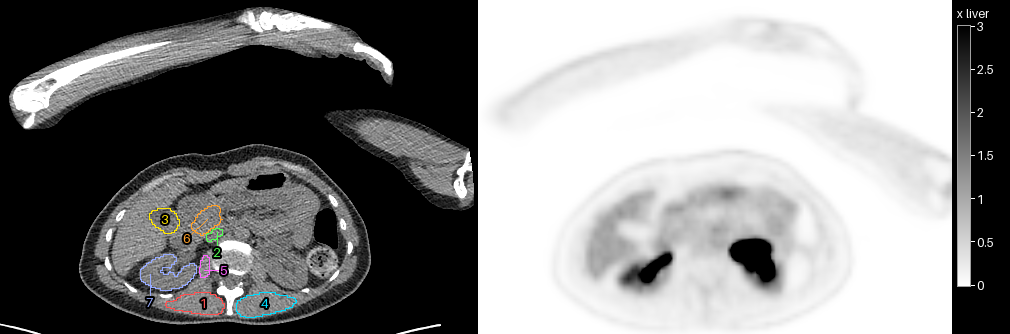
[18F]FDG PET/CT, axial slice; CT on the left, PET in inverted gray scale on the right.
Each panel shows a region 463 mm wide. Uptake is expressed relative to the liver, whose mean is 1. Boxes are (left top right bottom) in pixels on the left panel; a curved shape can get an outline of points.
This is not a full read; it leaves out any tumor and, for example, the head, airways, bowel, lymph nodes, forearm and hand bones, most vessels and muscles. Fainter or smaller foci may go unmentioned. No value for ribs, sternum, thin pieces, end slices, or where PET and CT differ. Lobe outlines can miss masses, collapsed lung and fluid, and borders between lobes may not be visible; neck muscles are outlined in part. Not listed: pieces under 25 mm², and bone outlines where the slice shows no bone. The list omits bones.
The slice passes through the abdomen.
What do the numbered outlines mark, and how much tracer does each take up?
1: right deep back muscles, mean uptake 0.2 times the liver's
2: inferior vena cava
3: gallbladder, mean uptake 0.6 times the liver's
4: left deep back muscles, mean uptake 0.2 times the liver's
5: right psoas
6: pancreas, mean uptake 0.8 times the liver's
7: right kidney, mean uptake 1.9 times the liver's
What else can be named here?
Left kidney: (269 256 308 288); above 3 times the liver's mean, the top of the scale
Liver: (111 180 188 276) and (209 174 256 193); here 0.9 times the whole liver's mean
Stomach: (238 170 291 204) and (188 193 226 209); mean uptake 0.6 times the liver's
Aorta: (234 225 249 239)
Left psoas: (253 257 264 280)
Increased uptake in or close to the left kidney lies at (251 238 298 284); peak above 3 times the liver's mean, the top of the scale. Increased uptake in or close to the right kidney lies at (145 252 194 284); peak above 3 times the liver's mean, the top of the scale.